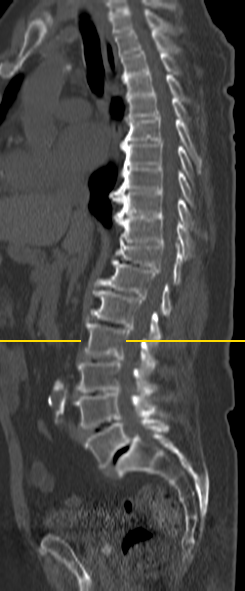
The yellow line on this side view shows where the following axial slice lies.
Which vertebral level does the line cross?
The line crosses the L2 vertebral body.
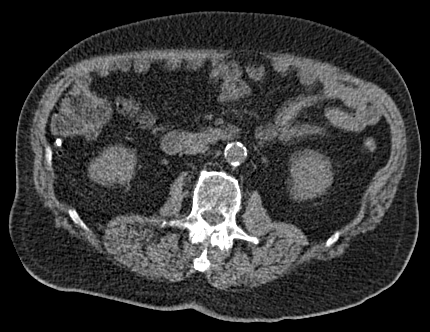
Axial CT, soft-tissue window.
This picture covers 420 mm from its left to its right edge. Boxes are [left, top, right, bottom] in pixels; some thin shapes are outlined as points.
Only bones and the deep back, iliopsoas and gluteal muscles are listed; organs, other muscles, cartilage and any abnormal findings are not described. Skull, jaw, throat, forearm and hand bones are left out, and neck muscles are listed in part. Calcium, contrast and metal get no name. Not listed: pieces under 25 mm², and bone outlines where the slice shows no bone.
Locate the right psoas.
At [165, 176, 182, 214].
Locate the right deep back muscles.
At [111, 229, 194, 279].
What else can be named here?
Left 12th rib: [328, 232, 338, 243]
L2 vertebra: outline 203,170 221,172 236,180 239,205 234,213 234,223 248,237 256,238 256,242 232,237 231,245 226,248 222,229 214,228 209,234 205,226 198,226 192,232 187,226 171,223 184,220 191,214 194,190
Part of L1: [194, 252, 208, 269] and [211, 232, 222, 248] and [192, 227, 204, 242]
Right 12th rib: [69, 210, 85, 226]
Right 11th rib: [48, 149, 50, 162]
Left psoas: [243, 192, 267, 229]
Left deep back muscles: [212, 238, 290, 286]